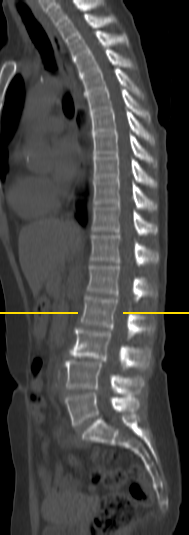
Sagittal CT along the spine; the yellow line, broken over the vertebra, marks the level of the next picture.
The line crosses the L2 vertebral body.
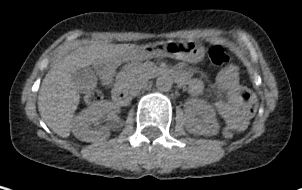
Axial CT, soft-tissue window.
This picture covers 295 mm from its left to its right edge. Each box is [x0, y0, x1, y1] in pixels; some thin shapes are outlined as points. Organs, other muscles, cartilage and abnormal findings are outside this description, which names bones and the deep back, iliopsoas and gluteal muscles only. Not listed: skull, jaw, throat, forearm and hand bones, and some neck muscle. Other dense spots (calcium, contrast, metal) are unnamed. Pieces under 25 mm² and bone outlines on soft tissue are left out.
Labeled structures:
L2 vertebra: [129, 94, 183, 146]
Right 10th rib: [33, 79, 38, 90]
Right 11th rib: [40, 122, 48, 131]
Left deep back muscles: [153, 145, 217, 170]
Right deep back muscles: [86, 145, 146, 170]
Left psoas: [174, 108, 184, 134]
Right psoas: [124, 113, 132, 132]